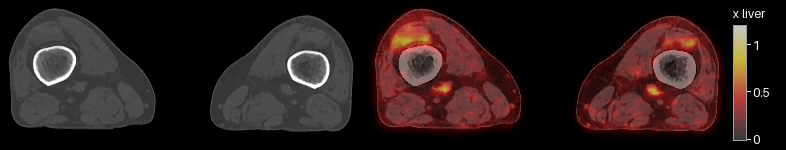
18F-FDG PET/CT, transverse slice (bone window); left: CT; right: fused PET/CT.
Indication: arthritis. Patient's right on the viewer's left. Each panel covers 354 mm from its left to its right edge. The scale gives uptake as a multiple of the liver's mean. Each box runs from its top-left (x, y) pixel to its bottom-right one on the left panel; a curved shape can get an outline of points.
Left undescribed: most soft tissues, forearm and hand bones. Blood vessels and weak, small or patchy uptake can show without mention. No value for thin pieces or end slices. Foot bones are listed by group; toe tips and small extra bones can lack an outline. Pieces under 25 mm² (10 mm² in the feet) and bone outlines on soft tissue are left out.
Thighs.
The left femur is at (287, 49) to (329, 88), mean uptake 0.1 times the liver's. Right femur (32, 44) to (76, 84): mean uptake 0.1 times the liver's.